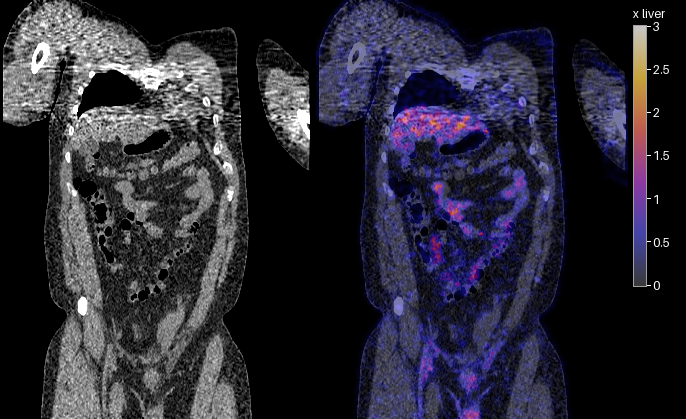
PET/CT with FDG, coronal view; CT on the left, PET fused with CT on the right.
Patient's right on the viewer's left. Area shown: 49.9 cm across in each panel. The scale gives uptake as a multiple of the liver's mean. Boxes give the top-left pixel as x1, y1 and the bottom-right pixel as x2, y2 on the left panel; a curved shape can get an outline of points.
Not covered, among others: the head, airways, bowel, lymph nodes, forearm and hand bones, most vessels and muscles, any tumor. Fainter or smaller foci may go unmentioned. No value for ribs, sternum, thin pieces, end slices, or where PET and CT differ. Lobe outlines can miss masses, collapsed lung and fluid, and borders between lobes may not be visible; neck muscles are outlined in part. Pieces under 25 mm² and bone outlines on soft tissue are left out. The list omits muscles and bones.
The plane lies in the front part of the trunk.
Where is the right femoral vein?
At x1=110 y1=353 x2=115 y2=364.
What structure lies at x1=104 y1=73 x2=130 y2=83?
Right upper lobe.
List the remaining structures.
Liver: x1=72 y1=108 x2=168 y2=150; mean uptake on this slice 1.1 times the whole liver's mean
Right ventricle: x1=167 y1=98 x2=187 y2=115
Right middle lobe: x1=77 y1=76 x2=140 y2=116; mean uptake 0.2 times the liver's
Right femoral artery: x1=105 y1=344 x2=111 y2=365
Stomach: x1=121 y1=130 x2=173 y2=157; mean uptake 0.2 times the liver's
Gallbladder: x1=79 y1=141 x2=98 y2=156; mean uptake 0.7 times the liver's